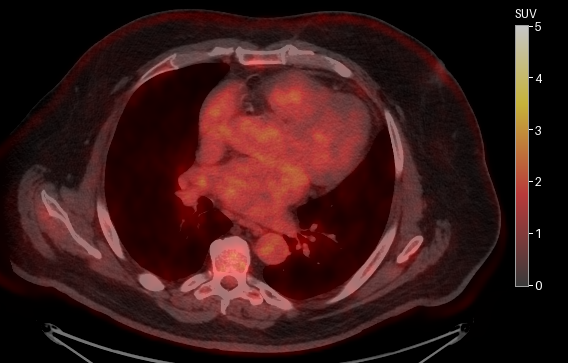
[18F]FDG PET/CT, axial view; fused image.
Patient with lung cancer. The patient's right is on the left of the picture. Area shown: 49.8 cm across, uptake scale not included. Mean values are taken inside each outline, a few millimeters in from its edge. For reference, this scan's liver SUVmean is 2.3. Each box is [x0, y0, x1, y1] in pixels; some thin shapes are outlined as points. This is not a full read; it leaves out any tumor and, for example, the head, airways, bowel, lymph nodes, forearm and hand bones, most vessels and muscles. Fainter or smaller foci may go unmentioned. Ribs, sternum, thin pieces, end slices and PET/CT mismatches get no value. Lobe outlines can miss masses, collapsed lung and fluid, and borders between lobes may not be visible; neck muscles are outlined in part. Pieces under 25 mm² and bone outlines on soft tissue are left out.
The slice passes through the chest.
| Structure | Location | Uptake |
|---|---|---|
| left lower lobe | [263, 221, 384, 298] | SUVmean 0.6, well below the liver |
| right lower lobe | [115, 199, 231, 278] | SUVmean 0.6, well below the liver |
| right middle lobe | [123, 64, 227, 201] | SUVmean 0.5, well below the liver |
| left upper lobe | [298, 130, 393, 224] | SUVmean 0.5, well below the liver |
| right upper lobe | outline 194,65 200,67 166,79 143,96 128,117 123,133 123,153 163,201 141,207 120,220 112,220 106,198 107,156 129,100 147,80 | SUVmean 0.5, well below the liver |
| myocardium | outline 326,94 346,95 359,101 368,113 369,130 354,167 334,184 316,186 307,179 327,173 349,151 357,129 354,114 347,107 333,103 319,109 295,135 286,135 282,125 306,102 | SUVmean 1.1, below the liver |
| left atrium | [216, 157, 303, 216] | SUVmean 1.8, below the liver |
| right atrium | [199, 86, 236, 146] | SUVmean 1.8, below the liver |
| left ventricle | [276, 104, 356, 178] | SUVmean 1.5, below the liver |
| right ventricle | [248, 72, 328, 120] | SUVmean 1.3, below the liver |
| aorta | [226, 116, 276, 155] and [255, 233, 288, 264] | SUVmean 1.9, below the liver |
| pulmonary artery | [185, 188, 201, 203] | - |
| left deep back muscles | [230, 300, 274, 320] | SUVmean 0.8 |
| right deep back muscles | [175, 294, 218, 315] | SUVmean 0.7 |
| left scapula | [397, 236, 422, 261] | - |
| right scapula | outline 43,191 56,201 67,215 73,230 97,250 100,257 89,253 72,236 64,222 48,212 42,199 | SUVmean 0.7 |
| sternum | [237, 48, 285, 64] | - |
| vertebrae (parts of two levels) | [195, 238, 262, 304] and [222, 300, 228, 310] | SUVmean 1.6 |
| right ribs | outline 171,56 174,56 173,64 176,67 174,69 159,73 132,90 143,75 and outline 99,208 106,214 116,234 123,258 114,252 106,239 100,224 and [180, 272, 210, 291] and [141, 276, 163, 290] | - |
| left ribs | [386, 114, 402, 176] and outline 392,231 386,252 370,275 344,297 327,303 and outline 249,276 269,287 285,300 288,306 279,307 268,302 256,284 250,283 | - |